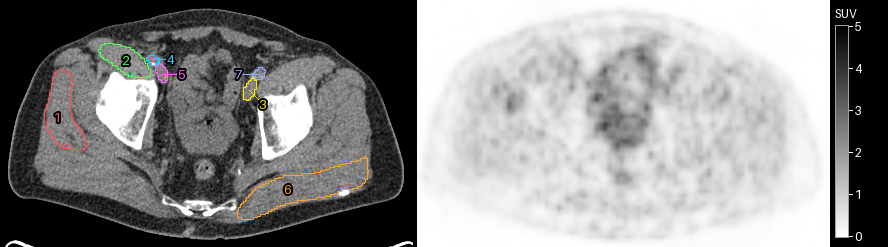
FDG PET/CT, transverse slice; left: CT; right: PET, darker meaning more uptake.
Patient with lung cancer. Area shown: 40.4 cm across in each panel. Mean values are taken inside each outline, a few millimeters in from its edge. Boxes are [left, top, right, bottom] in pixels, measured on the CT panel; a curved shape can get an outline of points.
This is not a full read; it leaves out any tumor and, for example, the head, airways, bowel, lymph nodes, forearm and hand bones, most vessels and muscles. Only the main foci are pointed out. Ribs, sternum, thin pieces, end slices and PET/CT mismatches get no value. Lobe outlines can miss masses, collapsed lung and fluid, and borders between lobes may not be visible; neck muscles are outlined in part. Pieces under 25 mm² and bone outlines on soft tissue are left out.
The slice passes through the pelvis.
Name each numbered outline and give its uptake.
1: right gluteus medius, SUVmean 0.9
2: right iliopsoas, SUVmean 1.0
3: left external iliac vein
4: right external iliac or femoral artery
5: right external iliac or femoral vein
6: left gluteus maximus, SUVmean 0.8
7: left external iliac or femoral artery
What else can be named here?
Right gluteus maximus: [40, 132, 162, 213]; SUVmean 0.7
Left gluteus medius: [300, 87, 365, 169]; SUVmean 0.9
Left gluteus minimus: outline 323,86 331,86 327,128 310,149 292,156 314,125 318,93; SUVmean 1.0
Right gluteus minimus: outline 83,87 87,90 91,111 110,130 111,137 91,131 77,116 75,103; SUVmean 1.0
Left iliopsoas: [260, 58, 325, 91]; SUVmean 0.9
Left ilium and acetabulum: [258, 86, 311, 159]; SUVmean 0.9
Right ilium and acetabulum: [98, 72, 156, 148]; SUVmean 0.8
Sacrum: [163, 197, 234, 216]; SUVmean 0.9
Right femur: [108, 97, 120, 109]